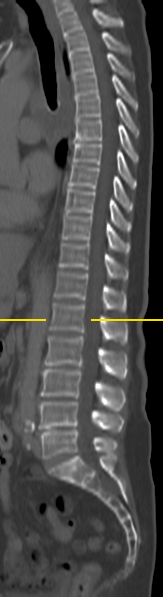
Sagittal CT along the spine; the yellow line, broken over the vertebra, marks the level of the next picture.
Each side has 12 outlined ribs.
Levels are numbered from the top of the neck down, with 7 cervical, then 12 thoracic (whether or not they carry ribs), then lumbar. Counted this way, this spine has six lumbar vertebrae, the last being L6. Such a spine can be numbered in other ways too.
The line crosses the L2 vertebral body.
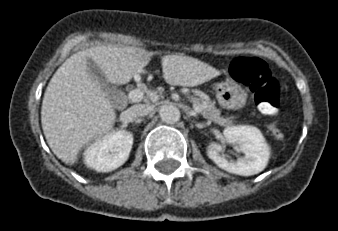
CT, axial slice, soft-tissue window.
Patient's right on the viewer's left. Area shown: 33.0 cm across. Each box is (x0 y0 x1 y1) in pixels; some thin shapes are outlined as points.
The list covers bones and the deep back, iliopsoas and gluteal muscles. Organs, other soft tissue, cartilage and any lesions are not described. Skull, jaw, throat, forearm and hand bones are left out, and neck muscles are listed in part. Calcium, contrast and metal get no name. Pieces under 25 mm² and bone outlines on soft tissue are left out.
| Structure | Location |
|---|---|
| L2 vertebra | (144 125 194 190) |
| left 10th rib | (298 82 305 90) |
| left 11th rib | (299 126 306 142) |
| left 12th rib | (255 171 271 181) |
| right 10th rib | (36 83 41 98) |
| right 11th rib | (41 136 48 152) |
| right 12th rib | (72 173 84 182) |
| left deep back muscles | (175 174 241 205) |
| right deep back muscles | (93 182 165 207) |
| left psoas | (192 143 201 159) |
| right psoas | (135 148 140 164) |